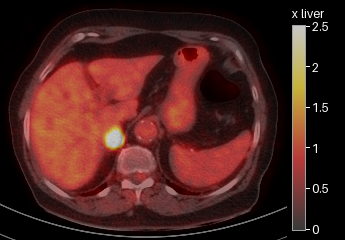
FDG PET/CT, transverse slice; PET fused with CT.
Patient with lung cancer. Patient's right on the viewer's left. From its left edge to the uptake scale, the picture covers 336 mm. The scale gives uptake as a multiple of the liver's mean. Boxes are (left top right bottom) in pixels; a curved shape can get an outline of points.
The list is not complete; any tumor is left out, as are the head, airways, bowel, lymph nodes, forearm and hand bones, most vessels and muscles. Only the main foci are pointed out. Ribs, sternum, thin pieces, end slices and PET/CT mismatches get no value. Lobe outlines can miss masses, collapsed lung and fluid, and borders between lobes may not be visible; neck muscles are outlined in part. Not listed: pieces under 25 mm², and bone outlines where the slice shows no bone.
Abdominal level.
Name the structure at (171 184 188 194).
Left lower lobe.
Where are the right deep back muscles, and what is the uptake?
At (82 191 133 213); mean uptake 0.4 times the liver's.
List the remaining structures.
Left ribs: (252 86 257 100) and (253 122 259 145) and (210 178 237 196) and (166 187 177 194)
Stomach: (159 45 208 131); mean uptake 0.9 times the liver's
Aorta: (134 119 156 141); mean uptake 0.9 times the liver's
Spleen: (169 131 250 186); mean uptake 0.8 times the liver's
Left deep back muscles: (142 189 190 213); mean uptake 0.3 times the liver's
Right ribs: (40 63 51 79) and (24 111 28 144) and (45 180 69 198) and (97 188 108 195)
Inferior vena cava: (120 113 132 119)
Vertebrae (parts of two levels): (119 147 150 159) and (122 180 152 202)
Right lower lobe: (92 184 104 192)
Liver: (31 55 160 189); mean uptake on this slice 1.0 times the whole liver's mean
There is also increased uptake at (106 129 122 147) (peak above 2.5 times the liver's mean, the top of the scale).